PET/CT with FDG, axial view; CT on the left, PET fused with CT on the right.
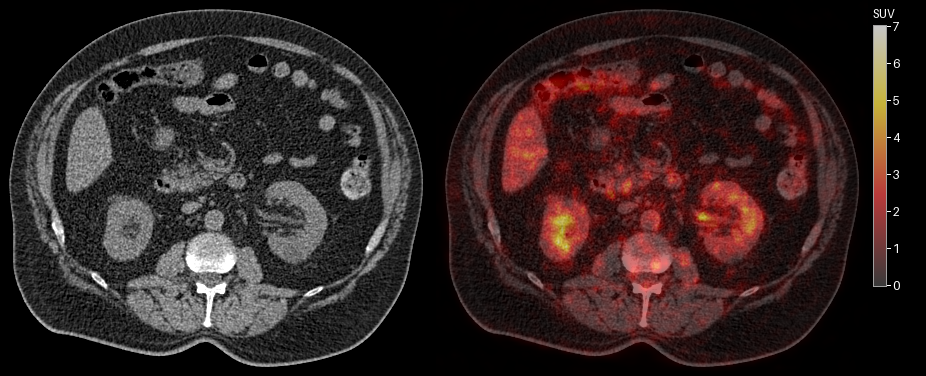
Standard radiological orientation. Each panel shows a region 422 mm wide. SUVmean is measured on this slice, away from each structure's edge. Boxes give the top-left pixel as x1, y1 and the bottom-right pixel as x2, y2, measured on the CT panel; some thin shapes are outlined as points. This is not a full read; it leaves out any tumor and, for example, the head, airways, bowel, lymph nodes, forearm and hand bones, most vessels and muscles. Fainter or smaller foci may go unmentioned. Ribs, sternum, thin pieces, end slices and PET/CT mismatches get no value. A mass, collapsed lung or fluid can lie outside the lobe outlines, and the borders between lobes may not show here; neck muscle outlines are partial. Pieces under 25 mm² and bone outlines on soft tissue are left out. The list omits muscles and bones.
Abdomen.
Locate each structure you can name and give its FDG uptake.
Left kidney x1=266 y1=181 x2=327 y2=263: SUVmean about 2.5. Right kidney, x1=103 y1=198 x2=153 y2=260, SUVmean about 2.8. The liver is at x1=66 y1=107 x2=111 y2=191, SUVmean about 2.2. Pancreas, x1=177 y1=159 x2=214 y2=191, SUVmean about 1.7. The aorta is at x1=203 y1=209 x2=224 y2=229, SUVmean about 1.9. The inferior vena cava is at x1=182 y1=201 x2=199 y2=212.
Increased uptake in or close to the left kidney lies at x1=262 y1=213 x2=271 y2=219 and x1=312 y1=222 x2=317 y2=230; highest among them: peak SUV 5.4 in this picture. On PET there is increased uptake at x1=117 y1=215 x2=134 y2=250, in or next to the right kidney (peak SUV 6.0 in this picture).